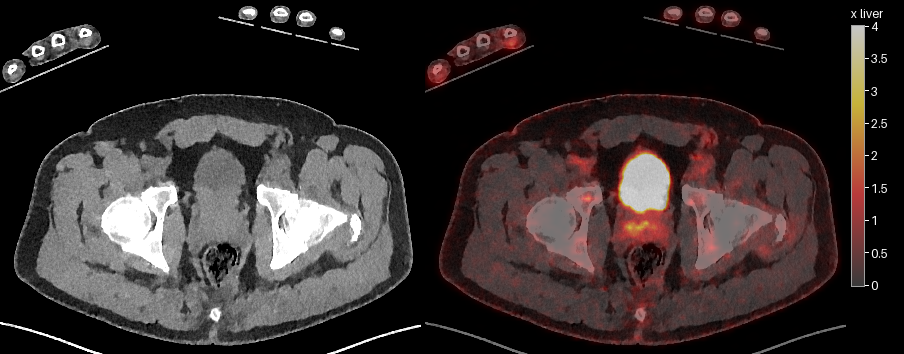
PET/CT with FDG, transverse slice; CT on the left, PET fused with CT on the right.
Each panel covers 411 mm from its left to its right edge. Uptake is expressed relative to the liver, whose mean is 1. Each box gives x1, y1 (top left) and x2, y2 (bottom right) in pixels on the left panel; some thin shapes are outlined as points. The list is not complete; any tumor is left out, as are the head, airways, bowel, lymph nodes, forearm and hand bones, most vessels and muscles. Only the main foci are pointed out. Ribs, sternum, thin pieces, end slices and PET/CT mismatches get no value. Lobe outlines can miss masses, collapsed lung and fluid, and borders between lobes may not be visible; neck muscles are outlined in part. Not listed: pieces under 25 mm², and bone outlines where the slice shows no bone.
The slice passes through the pelvis.
Outlined structures:
Bladder: x1=194 y1=148 x2=245 y2=211; peak above the display maximum of 4 x liver
Left external iliac or femoral artery: x1=279 y1=156 x2=290 y2=169
Right external iliac or femoral artery: x1=142 y1=155 x2=155 y2=166
Left external iliac or femoral vein: x1=267 y1=163 x2=282 y2=179
Right external iliac or femoral vein: x1=151 y1=161 x2=164 y2=177
Left gluteus maximus: outline 380,240 386,240 389,247 386,269 383,276 367,288 316,311 264,325 247,326 236,319 234,309 251,293 299,283 338,269 361,257; about 0.2 x liver
Right gluteus maximus: outline 53,238 58,238 74,261 96,272 137,286 175,290 192,306 192,325 176,328 128,316 57,285 45,276 42,269 43,250; about 0.2 x liver
Left gluteus medius: x1=347 y1=246 x2=361 y2=257
Right gluteus medius: x1=53 y1=178 x2=87 y2=257; about 0.2 x liver
Right gluteus minimus: outline 85,210 89,213 90,223 96,237 109,249 107,254 94,246 83,234 82,215
Left iliopsoas muscle: x1=299 y1=149 x2=329 y2=194; about 0.3 x liver
Right iliopsoas muscle: x1=105 y1=152 x2=144 y2=183; about 0.2 x liver
Left acetabulum, superior pubic ramus and ischium: x1=255 y1=185 x2=308 y2=270; about 0.5 x liver
Right acetabulum, superior pubic ramus and ischium: outline 168,185 176,186 177,199 165,209 162,220 160,251 167,265 167,271 163,271 141,256 123,250 122,245 150,232 157,221 154,212 143,204 142,192; about 0.5 x liver
Coccyx or lowest sacrum: x1=211 y1=308 x2=219 y2=319
Left femur: x1=284 y1=198 x2=362 y2=245; about 0.1 x liver
Right femur: x1=100 y1=195 x2=150 y2=244; about 0.1 x liver
There is increased uptake at x1=201 y1=221 x2=223 y2=230 (up to 2.8 x liver).